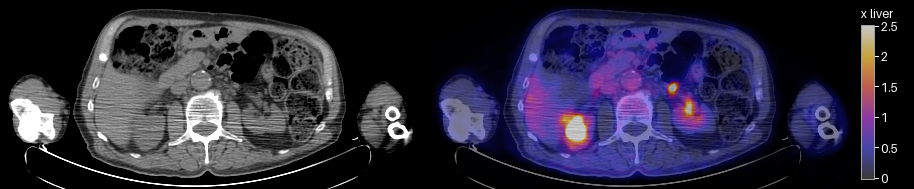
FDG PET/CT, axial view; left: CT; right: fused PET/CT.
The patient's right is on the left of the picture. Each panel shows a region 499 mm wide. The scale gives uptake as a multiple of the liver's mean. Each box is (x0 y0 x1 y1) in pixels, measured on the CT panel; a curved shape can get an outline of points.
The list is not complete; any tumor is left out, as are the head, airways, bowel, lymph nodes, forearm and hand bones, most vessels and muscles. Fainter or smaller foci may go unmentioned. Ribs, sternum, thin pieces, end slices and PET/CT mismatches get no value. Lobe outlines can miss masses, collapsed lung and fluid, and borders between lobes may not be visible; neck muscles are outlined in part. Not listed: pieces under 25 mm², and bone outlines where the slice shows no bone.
Abdominal level.
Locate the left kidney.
At (243 105 285 133).
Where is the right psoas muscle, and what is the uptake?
At (167 104 182 135); about 0.2 x liver.
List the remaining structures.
Left psoas muscle: (227 103 240 132); about 0.3 x liver
Right paraspinal muscles: (144 144 203 169); about 0.5 x liver
Pancreas: (170 54 197 76); about 0.7 x liver
Left ribs: (326 92 332 100) and (316 124 324 130)
Left paraspinal muscles: (211 142 266 168); about 0.3 x liver
Liver: (95 64 160 145); here 0.7 times the whole liver's mean
Stomach with its contents: (183 27 231 46); about 0.6 x liver
IVC: (172 79 187 92)
Right humerus: (12 99 54 138); about 0.2 x liver
Right kidney: (133 114 164 150); above the display maximum of 2.5 x liver
Vertebra: outline 209,92 218,94 222,107 221,128 241,140 222,135 209,140 205,162 206,152 202,141 188,138 173,145 169,144 187,130 188,102 195,96; about 0.8 x liver
Aorta: (191 70 212 89); about 0.9 x liver
Right ribs: (93 78 98 87) and (88 100 92 110) and (97 132 105 140) and (131 154 139 157)
Increased uptake in or close to the left kidney lies at (255 103 261 113); peak above the display maximum of 2.5 x liver. On PET there is increased uptake at (136 115 155 141), in or next to the right kidney (peak above the display maximum of 2.5 x liver).
There is also increased uptake at (239 83 246 91) (peak above the display maximum of 2.5 x liver).